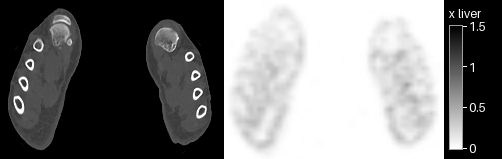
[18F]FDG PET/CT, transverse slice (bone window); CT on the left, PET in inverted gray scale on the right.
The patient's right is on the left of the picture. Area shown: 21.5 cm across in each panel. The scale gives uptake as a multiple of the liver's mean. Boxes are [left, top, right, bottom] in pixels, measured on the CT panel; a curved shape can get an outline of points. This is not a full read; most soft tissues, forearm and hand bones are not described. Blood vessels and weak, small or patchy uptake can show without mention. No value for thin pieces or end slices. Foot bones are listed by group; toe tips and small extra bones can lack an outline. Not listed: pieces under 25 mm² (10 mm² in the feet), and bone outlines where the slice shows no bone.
Ankle or foot level.
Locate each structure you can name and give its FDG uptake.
| Structure | Location | Uptake |
|---|---|---|
| left metatarsal bones | [156, 25, 178, 52] and [191, 70, 203, 101] and [196, 103, 206, 119] and [185, 51, 193, 62] | mean uptake 0.1 times the liver's |
| right metatarsal bones | [13, 57, 34, 116] and [50, 22, 72, 47] and [33, 37, 43, 52] | mean uptake 0.1 times the liver's |
| right toe bones | [53, 14, 69, 21] | - |